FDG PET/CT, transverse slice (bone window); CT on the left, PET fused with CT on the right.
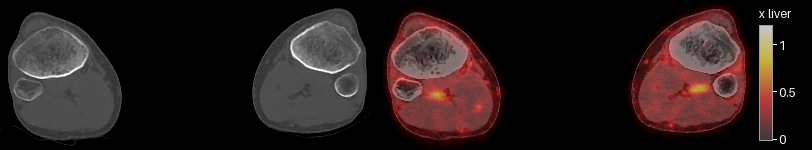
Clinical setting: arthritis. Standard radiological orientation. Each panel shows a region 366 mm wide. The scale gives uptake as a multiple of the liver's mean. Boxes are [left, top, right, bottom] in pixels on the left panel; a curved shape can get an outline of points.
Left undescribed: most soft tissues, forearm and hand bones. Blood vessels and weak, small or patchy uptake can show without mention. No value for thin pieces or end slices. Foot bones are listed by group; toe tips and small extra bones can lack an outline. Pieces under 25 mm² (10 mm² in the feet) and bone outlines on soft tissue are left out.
Level of the knees.
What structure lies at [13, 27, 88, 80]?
Right tibia, about 0.1 x liver.
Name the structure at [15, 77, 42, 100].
Right fibula, about 0.1 x liver.
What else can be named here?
Left fibula: [334, 73, 356, 96]; about 0.1 x liver
Left tibia: [290, 21, 360, 73]; about 0.1 x liver